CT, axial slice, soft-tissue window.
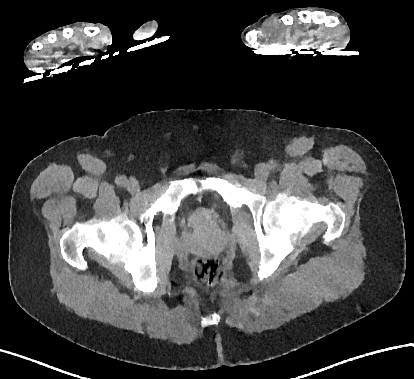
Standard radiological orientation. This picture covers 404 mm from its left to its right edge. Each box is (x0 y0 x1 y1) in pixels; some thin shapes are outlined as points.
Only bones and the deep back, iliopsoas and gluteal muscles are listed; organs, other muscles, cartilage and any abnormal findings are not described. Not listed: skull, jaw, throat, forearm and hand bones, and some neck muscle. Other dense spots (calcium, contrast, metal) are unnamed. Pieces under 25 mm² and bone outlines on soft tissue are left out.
Pelvis.
Structures:
Left acetabulum, ischium and pubic bone: outline 207,178 223,178 239,189 265,196 260,213 261,229 292,244 292,251 268,277 258,278 261,250 249,207 242,204 233,208 217,192 201,189 201,181
Right acetabulum, ischium and pubic bone: outline 173,179 192,179 197,191 187,194 171,217 156,214 152,219 155,287 152,292 143,292 136,289 124,264 147,246 146,227 141,215 166,192
Coccyx or lowest sacrum: (204 314 218 324)
Left femur: (262 193 346 243)
Right femur: (60 216 142 269)
Left gluteus maximus: (231 236 362 330)
Right gluteus maximus: (54 268 194 341)
Left iliopsoas: (280 163 313 195)
Right iliopsoas: (95 183 119 212)